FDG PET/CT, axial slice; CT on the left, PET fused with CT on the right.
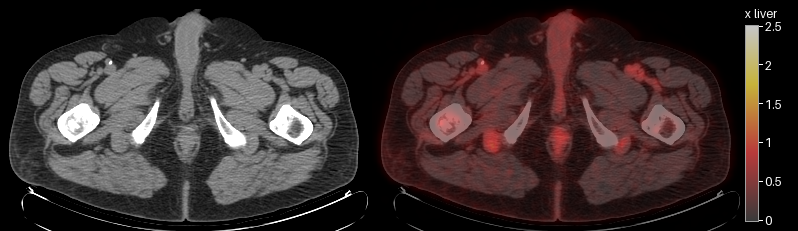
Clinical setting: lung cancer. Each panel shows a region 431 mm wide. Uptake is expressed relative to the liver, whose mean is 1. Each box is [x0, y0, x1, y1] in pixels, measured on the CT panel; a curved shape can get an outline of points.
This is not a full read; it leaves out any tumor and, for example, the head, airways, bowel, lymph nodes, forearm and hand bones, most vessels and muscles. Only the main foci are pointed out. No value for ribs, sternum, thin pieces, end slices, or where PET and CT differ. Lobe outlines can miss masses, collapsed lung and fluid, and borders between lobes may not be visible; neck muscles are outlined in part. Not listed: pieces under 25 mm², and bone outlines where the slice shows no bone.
Pelvis.
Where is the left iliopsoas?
At [282, 95, 288, 103].
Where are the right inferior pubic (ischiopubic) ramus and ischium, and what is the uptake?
Outline 156,101 158,101 158,107 154,123 142,142 138,143 134,140 132,133 146,118; mean uptake 0.2 times the liver's.
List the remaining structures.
Left inferior pubic (ischiopubic) ramus and ischium: outline 210,98 214,99 222,116 243,136 243,144 231,146 225,141 216,122; mean uptake 0.2 times the liver's
Left gluteus maximus: [210, 151, 320, 202]; mean uptake 0.2 times the liver's
Right femur: [58, 103, 98, 141]; mean uptake 0.5 times the liver's
Right gluteus maximus: [50, 153, 164, 195]; mean uptake 0.2 times the liver's
Left femur: [270, 105, 312, 144]; mean uptake 0.3 times the liver's